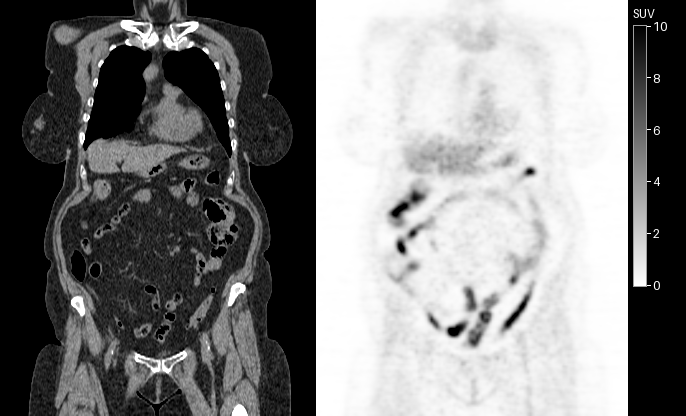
18F-FDG PET/CT, coronal slice; left: CT; right: PET, darker meaning more uptake.
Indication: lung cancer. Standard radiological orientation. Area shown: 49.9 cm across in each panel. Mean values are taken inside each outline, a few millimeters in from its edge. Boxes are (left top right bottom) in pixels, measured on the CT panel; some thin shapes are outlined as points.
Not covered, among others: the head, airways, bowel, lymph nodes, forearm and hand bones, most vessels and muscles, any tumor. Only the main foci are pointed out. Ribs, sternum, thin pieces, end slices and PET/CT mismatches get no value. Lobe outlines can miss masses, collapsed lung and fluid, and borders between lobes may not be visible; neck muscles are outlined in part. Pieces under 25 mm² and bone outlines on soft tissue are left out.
The plane lies in the front part of the trunk.
The urinary bladder is at (158 350 171 357). Liver (87 139 184 173): SUVmean 3.0. The right middle lobe is at (84 90 142 147), SUVmean 0.4. Left upper lobe (163 49 231 155): SUVmean 0.5. Right upper lobe, (96 47 150 95), SUVmean 0.5. Stomach, (178 154 208 170) and (138 161 166 177), SUVmean 2.7; within 1 cm of its outline or inside it: peak SUV 6.4 in this picture. Myocardium: (183 109 203 132). Right ventricle, (151 92 193 141), SUVmean 1.9. Aorta: (143 66 156 81). Left external iliac or femoral artery: (202 332 212 357). Right external iliac or femoral artery: (104 341 115 364). Left femoral vein: (200 339 208 361). Pulmonary artery: (163 84 178 93). The left gluteus minimus is at (235 298 240 304). Left iliopsoas, (212 294 229 353), SUVmean 1.0. Right iliopsoas, (84 315 103 353), SUVmean 1.0. Left pubic bone, (162 350 185 374), SUVmean 1.4. Left ilium, (229 283 243 304), SUVmean 1.1. The right pubic bone is at (135 352 159 372), SUVmean 1.3. The right ilium is at (71 296 83 316), SUVmean 1.2. The left clavicle is at (170 21 197 40), SUVmean 1.4. The right clavicle is at (121 21 151 38), SUVmean 1.3. The left femur is at (232 403 246 415), SUVmean 0.7. Sternum: (143 32 157 48) and (163 34 176 50). Right ribs at (126 39 128 44) and (110 45 114 50) and (98 60 102 66) and (94 79 97 87) and (88 97 93 106) and (83 114 88 121) and (80 133 83 143) and (80 167 84 175). Left ribs at (202 49 207 53) and (214 62 217 68) and (220 81 224 89) and (225 103 229 110) and (228 120 232 126) and (230 141 235 151) and (228 171 234 183).
Further areas of uptake in the abdomen or pelvis: (73 189 108 224), (152 296 178 346), (186 292 213 331), (130 322 150 336), (149 289 159 310) and (80 240 89 254); brightest of these: peak above SUV 10, the top of the scale.